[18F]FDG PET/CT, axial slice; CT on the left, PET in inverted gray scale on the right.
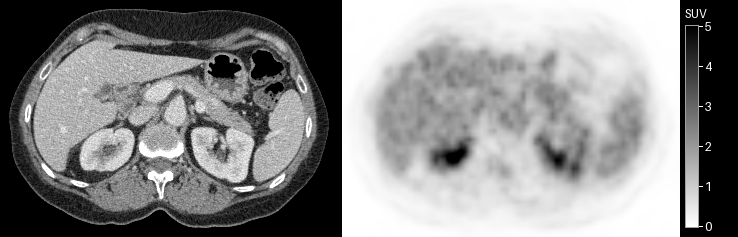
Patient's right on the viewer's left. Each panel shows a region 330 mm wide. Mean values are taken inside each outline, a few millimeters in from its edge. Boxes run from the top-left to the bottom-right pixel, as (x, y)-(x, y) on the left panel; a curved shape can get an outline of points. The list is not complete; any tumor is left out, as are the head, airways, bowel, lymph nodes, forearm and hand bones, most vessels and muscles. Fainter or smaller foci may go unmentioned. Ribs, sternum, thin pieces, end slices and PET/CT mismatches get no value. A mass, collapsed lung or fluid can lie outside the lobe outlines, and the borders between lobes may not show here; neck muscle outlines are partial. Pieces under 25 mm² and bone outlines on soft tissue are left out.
The slice passes through the abdomen.
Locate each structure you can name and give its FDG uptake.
Outlined structures:
- Gallbladder: (97, 84)-(110, 99)
- Left kidney: (191, 127)-(253, 182); SUVmean about 2.8
- Right kidney: (79, 127)-(133, 171); SUVmean about 3.3
- Liver: outline (91, 41) (112, 41) (113, 48) (122, 51) (201, 60) (186, 70) (149, 80) (105, 83) (96, 92) (96, 97) (116, 104) (115, 117) (74, 143) (67, 152) (66, 166) (63, 170) (54, 170) (42, 157) (34, 140) (37, 98) (54, 69) (68, 55); SUVmean about 2.0
- Pancreas: outline (181, 75) (196, 78) (214, 97) (249, 123) (250, 133) (211, 119) (201, 100) (183, 86) (174, 86) (171, 82) (170, 78); SUVmean about 2.0
- Spleen: (253, 89)-(304, 180); SUVmean about 2.0
- Stomach: (205, 52)-(246, 99); SUVmean about 1.1
- Aorta: (164, 103)-(186, 125); SUVmean about 2.0
- Inferior vena cava: (128, 106)-(153, 125); SUVmean about 1.6
- Portal and splenic vein: (144, 80)-(173, 102) and (194, 100)-(204, 111); SUVmean about 2.0
- Left deep back muscles: (167, 177)-(227, 211); SUVmean about 0.6
- Right deep back muscles: (91, 178)-(153, 208); SUVmean about 0.6
- Vertebra: (139, 146)-(183, 157) and (148, 172)-(172, 197)
- Right ribs: (40, 63)-(52, 79) and (25, 104)-(30, 120) and (42, 163)-(53, 176) and (71, 180)-(87, 187)
- Left ribs: (296, 75)-(306, 91) and (307, 117)-(310, 136) and (270, 174)-(284, 187) and (234, 186)-(253, 191)
On PET there is increased uptake at (209, 154)-(221, 165), in or next to the left kidney (peak over SUV 5, where the scale ends). On PET there is increased uptake at (98, 145)-(124, 164), in or next to the right kidney (peak over SUV 5, where the scale ends).